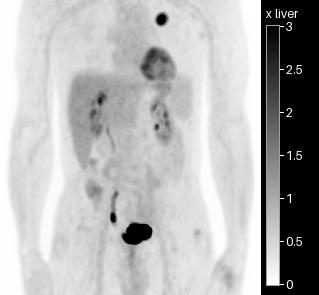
MIP of an FDG PET scan, seen from the front, from the shoulders to the upper thighs; darker means more uptake.
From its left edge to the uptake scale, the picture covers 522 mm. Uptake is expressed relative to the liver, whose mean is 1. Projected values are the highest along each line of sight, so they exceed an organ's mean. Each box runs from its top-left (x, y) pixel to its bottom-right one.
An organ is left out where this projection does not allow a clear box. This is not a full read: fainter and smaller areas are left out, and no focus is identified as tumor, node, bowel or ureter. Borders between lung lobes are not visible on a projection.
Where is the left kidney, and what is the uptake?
At (146, 94) to (176, 148); up to 2.6 x liver.
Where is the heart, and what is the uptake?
At (108, 39) to (176, 90); up to 2.5 x liver.
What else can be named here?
Right kidney: (80, 84) to (112, 143); up to 2.9 x liver
Bladder: (116, 222) to (152, 245); peak above the display maximum of 3 x liver
Liver: (66, 70) to (150, 175); around 1.0 on the scale as projected
Focal uptake in the left lung field, in or next to the upper lobe of the left lung, at (155, 12) to (167, 24): peak above the display maximum of 3 x liver.
Further increased uptake at (109, 212) to (115, 223) (peak above the display maximum of 3 x liver) lies outside the named organs, though on this projection it may overlap them.